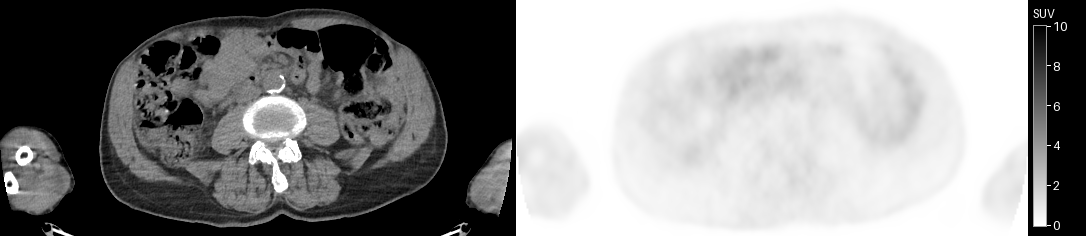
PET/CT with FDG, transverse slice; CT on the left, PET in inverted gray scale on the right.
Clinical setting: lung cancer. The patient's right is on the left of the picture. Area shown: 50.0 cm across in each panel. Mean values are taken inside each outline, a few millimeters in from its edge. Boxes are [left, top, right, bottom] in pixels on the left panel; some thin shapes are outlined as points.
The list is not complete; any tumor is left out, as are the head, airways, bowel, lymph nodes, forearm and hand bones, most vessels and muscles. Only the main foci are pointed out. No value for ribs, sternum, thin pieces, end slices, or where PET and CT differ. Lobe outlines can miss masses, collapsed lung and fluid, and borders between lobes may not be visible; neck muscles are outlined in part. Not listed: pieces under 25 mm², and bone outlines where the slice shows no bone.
Abdominal level.
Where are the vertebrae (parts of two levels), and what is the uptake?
Outline 265,98 282,98 293,103 302,112 304,125 299,128 299,119 290,107 275,103 255,108 247,128 245,117 and [286, 139, 301, 161] and [249, 142, 263, 163] and outline 262,147 270,152 285,179 286,186 280,191 274,188 272,182 273,164 257,158 257,151 and [279, 147, 294, 161]; SUVmean about 1.3.
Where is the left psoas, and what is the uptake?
At [307, 104, 337, 143]; SUVmean about 0.7.
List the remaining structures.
Right deep back muscles: [216, 164, 269, 210]; SUVmean about 0.9
Inferior vena cava: [241, 86, 259, 98]
Right psoas: [213, 110, 242, 151]; SUVmean about 0.7
Left deep back muscles: [286, 160, 337, 205]; SUVmean about 0.9
Aorta: [263, 70, 285, 91]; SUVmean about 2.1